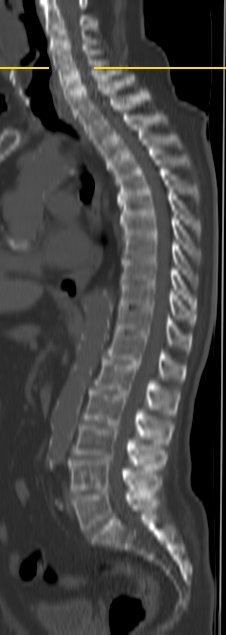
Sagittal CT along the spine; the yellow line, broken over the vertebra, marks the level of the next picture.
The slice is at C5.
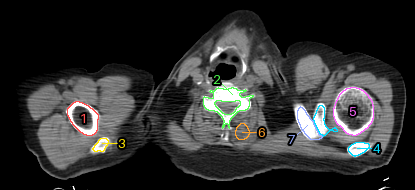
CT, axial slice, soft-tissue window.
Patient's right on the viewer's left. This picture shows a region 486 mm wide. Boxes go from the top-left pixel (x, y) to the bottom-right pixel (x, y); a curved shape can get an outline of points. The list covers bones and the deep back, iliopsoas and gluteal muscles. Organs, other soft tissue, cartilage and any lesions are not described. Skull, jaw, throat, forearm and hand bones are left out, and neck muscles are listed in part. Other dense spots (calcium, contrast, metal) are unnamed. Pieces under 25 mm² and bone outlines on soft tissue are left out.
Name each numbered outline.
1: right humerus
2: C5 vertebra
3: right scapula
4: left scapula
5: left humerus
6: left deep back muscles (part)
7: left clavicle